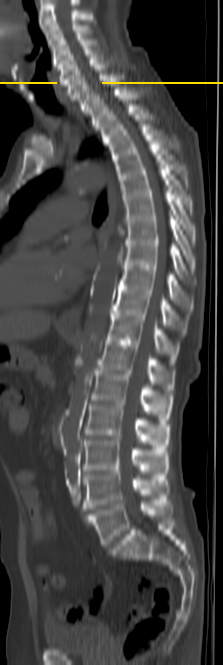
The yellow line on this side view shows where the following axial slice lies.
The slice is at C6.
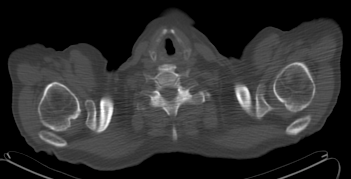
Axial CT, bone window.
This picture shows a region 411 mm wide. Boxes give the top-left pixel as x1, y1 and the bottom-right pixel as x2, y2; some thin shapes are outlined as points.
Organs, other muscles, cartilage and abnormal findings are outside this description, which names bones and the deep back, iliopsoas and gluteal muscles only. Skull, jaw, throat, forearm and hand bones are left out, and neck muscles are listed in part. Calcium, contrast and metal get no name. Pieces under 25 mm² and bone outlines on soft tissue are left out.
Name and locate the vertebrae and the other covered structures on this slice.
C6 vertebra: x1=145 y1=65 x2=188 y2=85. Part of C7 at outline 178,80 184,87 193,81 197,84 189,89 185,104 180,105 173,116 159,106 152,106 151,99 140,93 143,90 156,90 158,84 161,86 157,90 161,96 170,101 177,94 177,88 172,85. Part of T1 at x1=187 y1=92 x2=204 y2=104 and x1=173 y1=129 x2=176 y2=139. Left clavicle at x1=236 y1=85 x2=254 y2=116. The right clavicle is at x1=93 y1=98 x2=112 y2=134. The left humerus is at x1=273 y1=61 x2=315 y2=111. The right humerus is at x1=38 y1=81 x2=80 y2=131. Left scapula at x1=254 y1=89 x2=280 y2=119 and x1=287 y1=115 x2=310 y2=134. The right scapula is at x1=39 y1=130 x2=66 y2=147 and x1=85 y1=101 x2=97 y2=131. Left deep back muscles (part) at x1=179 y1=106 x2=200 y2=132. Right deep back muscles (part) at x1=145 y1=109 x2=166 y2=131.